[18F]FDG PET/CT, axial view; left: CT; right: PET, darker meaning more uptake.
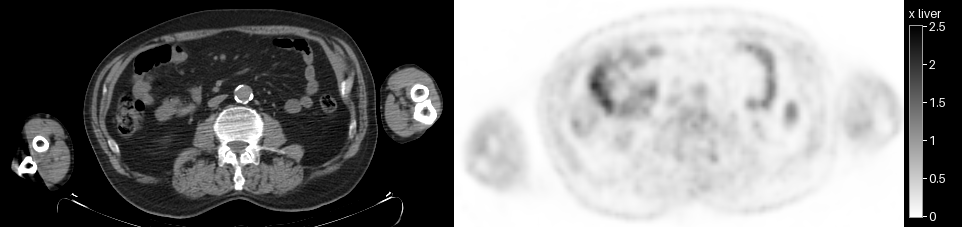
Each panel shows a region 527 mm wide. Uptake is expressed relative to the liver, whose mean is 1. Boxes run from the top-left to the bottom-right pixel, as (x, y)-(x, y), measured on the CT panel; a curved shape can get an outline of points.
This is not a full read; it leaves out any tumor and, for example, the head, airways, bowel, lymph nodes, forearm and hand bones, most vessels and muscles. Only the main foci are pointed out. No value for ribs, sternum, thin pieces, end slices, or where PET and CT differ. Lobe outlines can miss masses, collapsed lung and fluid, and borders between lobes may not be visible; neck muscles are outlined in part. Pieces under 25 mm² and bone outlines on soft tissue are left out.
Abdomen.
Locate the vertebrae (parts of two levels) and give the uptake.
At (214, 107)-(263, 165) and (225, 152)-(235, 164) and (241, 152)-(251, 163) and (234, 166)-(244, 188); about 0.7 x liver.
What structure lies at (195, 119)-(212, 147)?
Right psoas muscle, about 0.4 x liver.
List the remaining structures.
Left paraspinal muscles: (246, 157)-(298, 192); about 0.3 x liver
Aorta: (234, 84)-(252, 101); about 0.6 x liver
Left psoas muscle: (264, 116)-(283, 146); about 0.5 x liver
IVC: (209, 95)-(223, 106)
Right paraspinal muscles: (176, 161)-(230, 195); about 0.3 x liver